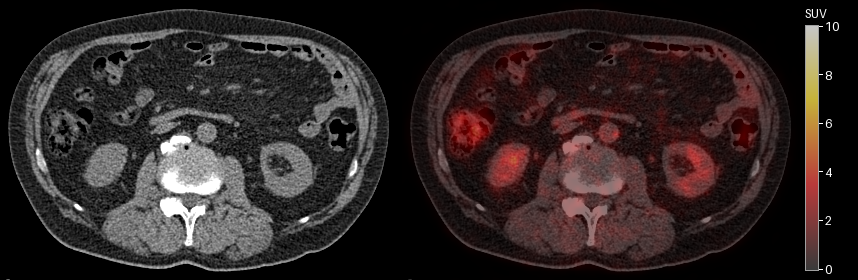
[18F]FDG PET/CT, transverse slice; CT on the left, PET fused with CT on the right.
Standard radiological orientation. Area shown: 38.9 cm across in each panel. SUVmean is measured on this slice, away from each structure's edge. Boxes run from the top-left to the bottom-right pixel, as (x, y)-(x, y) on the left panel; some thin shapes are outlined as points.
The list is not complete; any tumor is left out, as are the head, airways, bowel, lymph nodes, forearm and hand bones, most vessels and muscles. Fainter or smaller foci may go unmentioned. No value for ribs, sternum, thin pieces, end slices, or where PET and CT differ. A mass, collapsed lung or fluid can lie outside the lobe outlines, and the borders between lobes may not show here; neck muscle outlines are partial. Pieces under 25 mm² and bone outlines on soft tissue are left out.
Abdominal level.
[{"structure": "left kidney", "location": "(260, 141)-(313, 196)", "uptake": "SUVmean 2.2"}, {"structure": "right kidney", "location": "(84, 143)-(126, 186)", "uptake": "SUVmean 2.7"}, {"structure": "aorta", "location": "(197, 121)-(216, 142)", "uptake": "SUVmean 1.7"}, {"structure": "inferior vena cava", "location": "(155, 123)-(172, 133)"}, {"structure": "left deep back muscles", "location": "(197, 211)-(268, 253)", "uptake": "SUVmean 0.8"}, {"structure": "right deep back muscles", "location": "(107, 209)-(182, 250)", "uptake": "SUVmean 0.8"}, {"structure": "left psoas", "location": "(223, 158)-(243, 200)", "uptake": "SUVmean 0.9"}, {"structure": "right psoas", "location": "(137, 155)-(156, 199)", "uptake": "SUVmean 0.9"}, {"structure": "vertebrae (parts of two levels)", "location": "(161, 172)-(219, 194) and (161, 198)-(175, 211) and outline (175, 203) (182, 204) (189, 212) (193, 208) (203, 206) (203, 213) (192, 224) (189, 245) (186, 245) (187, 228) (184, 218) (179, 213) (167, 214)"}, {"structure": "right rib", "location": "(36, 149)-(45, 170)"}, {"structure": "left rib", "location": "(350, 161)-(356, 174)"}]
Increased uptake in or close to the right kidney lies at (108, 157)-(114, 163); peak SUV 4.6 in this picture.